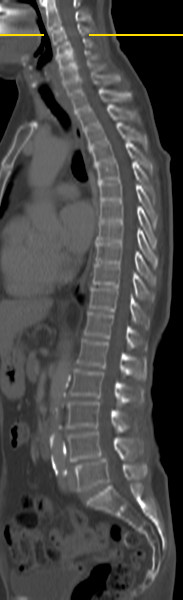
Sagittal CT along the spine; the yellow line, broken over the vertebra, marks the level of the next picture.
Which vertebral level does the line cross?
The slice is at C3.
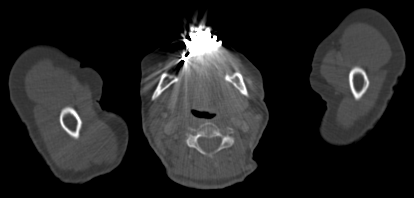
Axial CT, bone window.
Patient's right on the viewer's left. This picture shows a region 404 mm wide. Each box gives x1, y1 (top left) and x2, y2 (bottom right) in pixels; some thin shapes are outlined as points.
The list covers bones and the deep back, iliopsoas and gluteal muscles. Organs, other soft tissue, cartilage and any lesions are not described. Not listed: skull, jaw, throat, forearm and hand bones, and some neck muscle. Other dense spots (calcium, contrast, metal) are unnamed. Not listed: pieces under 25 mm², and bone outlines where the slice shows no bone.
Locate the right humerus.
At x1=60 y1=106 x2=82 y2=140.
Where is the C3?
At x1=186 y1=123 x2=233 y2=157 and x1=226 y1=127 x2=233 y2=132.
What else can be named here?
Left humerus: x1=349 y1=66 x2=368 y2=101